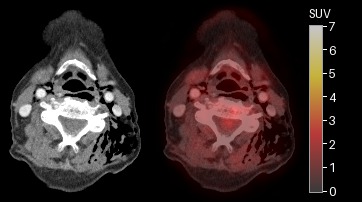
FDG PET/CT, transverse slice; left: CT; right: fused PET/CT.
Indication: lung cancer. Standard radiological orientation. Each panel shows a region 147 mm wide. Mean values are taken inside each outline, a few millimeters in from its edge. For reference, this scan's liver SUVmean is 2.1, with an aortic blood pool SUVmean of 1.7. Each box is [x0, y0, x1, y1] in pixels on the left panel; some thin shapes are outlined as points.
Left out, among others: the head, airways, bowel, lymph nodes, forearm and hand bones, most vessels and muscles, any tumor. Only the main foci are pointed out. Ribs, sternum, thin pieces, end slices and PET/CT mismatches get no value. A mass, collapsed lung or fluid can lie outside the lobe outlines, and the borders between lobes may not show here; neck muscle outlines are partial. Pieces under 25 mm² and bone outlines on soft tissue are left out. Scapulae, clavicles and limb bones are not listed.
Middle of the neck.
Cervical vertebra, outline 64,98 81,103 86,101 90,108 95,108 89,112 92,115 106,112 102,118 105,123 102,130 86,131 75,141 77,151 69,144 60,150 58,146 63,140 60,129 41,119 41,114 47,110 41,105 43,101 55,111 60,105 53,101 62,103, SUVmean about 1.8.